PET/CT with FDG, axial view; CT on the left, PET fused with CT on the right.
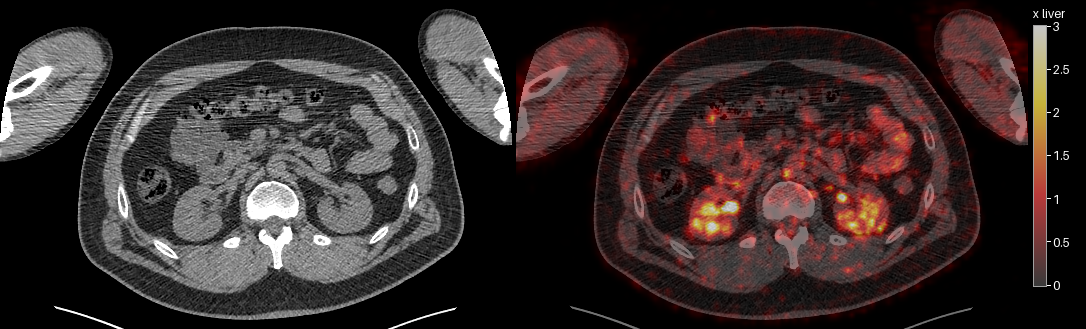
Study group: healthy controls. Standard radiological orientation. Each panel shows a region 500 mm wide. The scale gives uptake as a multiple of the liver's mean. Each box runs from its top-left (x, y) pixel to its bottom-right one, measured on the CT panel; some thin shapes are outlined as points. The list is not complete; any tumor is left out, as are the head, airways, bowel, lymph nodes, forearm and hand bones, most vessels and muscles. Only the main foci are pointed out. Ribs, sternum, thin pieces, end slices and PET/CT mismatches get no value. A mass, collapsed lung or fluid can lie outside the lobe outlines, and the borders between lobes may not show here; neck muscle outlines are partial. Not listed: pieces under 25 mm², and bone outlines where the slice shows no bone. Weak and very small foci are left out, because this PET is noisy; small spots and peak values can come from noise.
Abdomen.
Structures:
- Left kidney: (318, 184) to (372, 234); mean uptake 1.3 times the liver's
- Right kidney: (172, 186) to (221, 240); mean uptake 1.5 times the liver's
- Pancreas: (222, 141) to (261, 166); mean uptake 0.5 times the liver's
- Aorta: (267, 158) to (284, 177); mean uptake 0.8 times the liver's
- Inferior vena cava: (235, 164) to (251, 177)
- Left deep back muscles: (284, 239) to (359, 280); mean uptake 0.2 times the liver's
- Right deep back muscles: (189, 242) to (270, 289); mean uptake 0.1 times the liver's
- Left psoas: (301, 201) to (303, 215)
- Right psoas: (241, 208) to (243, 218)
- Left humerus: (495, 108) to (509, 140)
- Right humerus: (0, 128) to (10, 142)
- Vertebrae (parts of two levels): (248, 181) to (297, 218) and (284, 227) to (291, 238) and (258, 230) to (265, 238) and (261, 233) to (288, 267); mean uptake 0.5 times the liver's
- Right ribs: (118, 185) to (126, 216) and (223, 238) to (239, 247) and (154, 241) to (176, 257)
- Left ribs: (408, 127) to (417, 147) and (409, 184) to (416, 206) and (371, 227) to (387, 243) and (315, 236) to (330, 244)
Increased uptake in or close to the left kidney lies at (321, 193) to (330, 201), (332, 222) to (340, 227) and (353, 218) to (357, 225); brightest of these: peak above 3 times the liver's mean, the top of the scale. On PET there is increased uptake at (185, 204) to (203, 214), (190, 221) to (202, 232) and (204, 201) to (221, 212), in or next to the right kidney (brightest of these: peak above 3 times the liver's mean, the top of the scale).